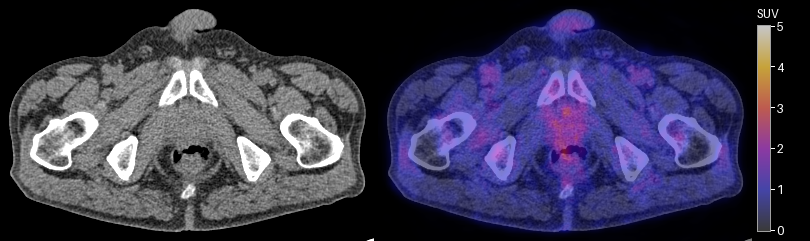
FDG PET/CT, axial view; left: CT; right: fused PET/CT.
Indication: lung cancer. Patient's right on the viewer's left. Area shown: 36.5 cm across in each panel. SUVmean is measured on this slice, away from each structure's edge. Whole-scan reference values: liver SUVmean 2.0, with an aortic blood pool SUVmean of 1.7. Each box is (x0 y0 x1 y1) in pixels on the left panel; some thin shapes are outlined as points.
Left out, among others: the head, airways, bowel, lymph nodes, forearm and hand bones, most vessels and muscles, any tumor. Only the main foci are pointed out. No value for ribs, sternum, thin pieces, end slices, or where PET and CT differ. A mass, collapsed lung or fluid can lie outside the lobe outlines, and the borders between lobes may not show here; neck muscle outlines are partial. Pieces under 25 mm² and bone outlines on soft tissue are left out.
Pelvic level.
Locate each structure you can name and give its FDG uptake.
| Structure | Location | Uptake |
|---|---|---|
| left gluteus maximus | (206 165 351 216) | mean SUV 0.7 |
| right gluteus maximus | (24 168 168 218) | mean SUV 0.6 |
| left iliopsoas muscle | (275 86 305 109) | mean SUV 0.8 |
| right iliopsoas muscle | (66 77 99 104) | mean SUV 0.9 |
| left ischium | (237 136 270 181) | mean SUV 1.1 |
| left pubis | (190 68 217 107) | mean SUV 1.5 |
| right ischium | (107 136 137 179) | mean SUV 1.3 |
| right pubis | (160 70 185 105) | mean SUV 1.6 |
| coccyx or lowest sacrum | (183 185 194 196) | - |
| left femur | (280 113 342 167) | mean SUV 0.8 |
| right femur | (30 111 97 169) | mean SUV 0.8 |